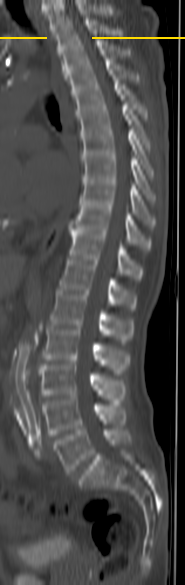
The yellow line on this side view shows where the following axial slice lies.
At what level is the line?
The line runs through the body of T2.
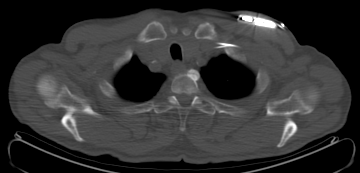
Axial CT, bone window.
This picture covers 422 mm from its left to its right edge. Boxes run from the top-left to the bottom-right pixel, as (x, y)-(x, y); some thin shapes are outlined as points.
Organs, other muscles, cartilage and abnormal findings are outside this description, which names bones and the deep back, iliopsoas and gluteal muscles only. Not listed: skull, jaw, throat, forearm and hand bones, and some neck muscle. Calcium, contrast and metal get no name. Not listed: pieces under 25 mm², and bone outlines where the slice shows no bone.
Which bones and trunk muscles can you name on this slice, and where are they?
Labeled structures:
- T2 vertebra: (171, 70)-(197, 93) and (180, 120)-(184, 130)
- Part of T3: (191, 97)-(215, 114) and (154, 103)-(172, 112) and (168, 96)-(178, 105)
- Left 1st rib: (217, 39)-(240, 61)
- Left 2nd rib: (256, 71)-(268, 92)
- Left 3rd rib: outline (201, 94) (244, 111) (236, 115) (218, 111) (211, 103) (204, 100)
- Right 1st rib: outline (134, 40) (136, 41) (129, 60) (115, 69) (116, 61) (125, 48)
- Right 2nd rib: (99, 81)-(114, 97)
- Right 3rd rib: (134, 102)-(155, 112)
- Sternum: (183, 30)-(190, 34) and (170, 28)-(176, 32)
- Left clavicle: (195, 22)-(218, 41)
- Right clavicle: (136, 21)-(166, 42)
- Left humerus: (300, 87)-(320, 106)
- Right humerus: (36, 75)-(61, 99)
- Left scapula: (263, 90)-(313, 152)
- Right scapula: (44, 85)-(96, 142)
- Left deep back muscles: (188, 112)-(211, 135)
- Right deep back muscles: (153, 111)-(177, 134)